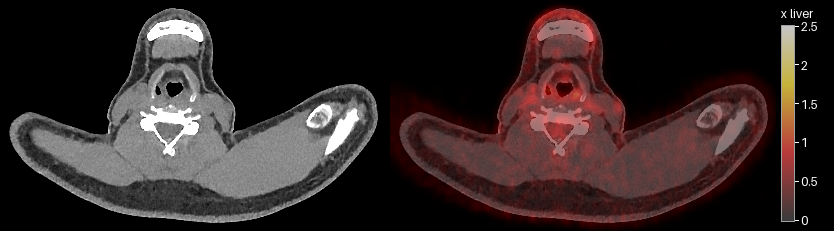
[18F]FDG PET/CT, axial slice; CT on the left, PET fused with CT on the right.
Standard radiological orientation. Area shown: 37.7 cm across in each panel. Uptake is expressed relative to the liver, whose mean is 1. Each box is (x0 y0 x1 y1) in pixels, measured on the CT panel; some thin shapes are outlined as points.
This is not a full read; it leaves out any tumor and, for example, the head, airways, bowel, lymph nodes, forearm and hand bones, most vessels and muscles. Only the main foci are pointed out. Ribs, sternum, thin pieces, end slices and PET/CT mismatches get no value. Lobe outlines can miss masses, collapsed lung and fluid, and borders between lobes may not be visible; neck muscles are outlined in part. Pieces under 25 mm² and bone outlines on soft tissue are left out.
Level of the middle cervical spine.
Anatomy and uptake:
- Left clavicle: (303 102 331 127); mean uptake 0.2 times the liver's
- Left scapula: (322 99 362 161)
- Cervical vertebrae (parts of two levels): (140 106 198 124) and (139 119 155 133) and (185 123 193 127) and (180 125 199 136); mean uptake 0.6 times the liver's